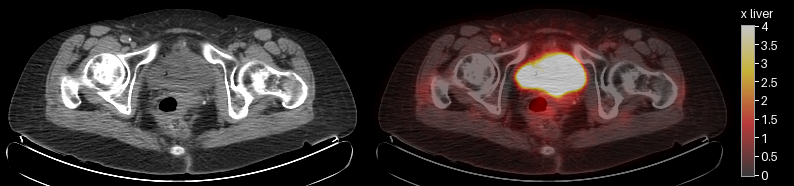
[18F]FDG PET/CT, axial slice; CT on the left, PET fused with CT on the right.
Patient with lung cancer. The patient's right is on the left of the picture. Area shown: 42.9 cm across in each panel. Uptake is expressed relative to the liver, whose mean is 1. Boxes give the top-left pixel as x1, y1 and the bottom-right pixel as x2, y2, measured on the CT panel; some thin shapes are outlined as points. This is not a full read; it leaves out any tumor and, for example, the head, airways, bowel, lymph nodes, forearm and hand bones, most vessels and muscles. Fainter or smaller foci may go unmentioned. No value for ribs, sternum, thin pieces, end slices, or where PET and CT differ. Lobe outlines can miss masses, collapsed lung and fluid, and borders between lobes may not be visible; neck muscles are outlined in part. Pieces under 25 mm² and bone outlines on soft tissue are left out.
Pelvis.
| Structure | Location | Uptake |
|---|---|---|
| urinary bladder | x1=149 y1=51 x2=213 y2=90 | peak above 4 times the liver's mean, the top of the scale |
| left femoral artery | x1=235 y1=42 x2=244 y2=46 | - |
| right external iliac or femoral artery | x1=120 y1=35 x2=129 y2=42 | - |
| left femoral vein | x1=228 y1=44 x2=236 y2=51 | - |
| right femoral vein | x1=130 y1=41 x2=135 y2=47 | - |
| left gluteus maximus | x1=201 y1=109 x2=310 y2=147 | mean uptake 0.3 times the liver's |
| right gluteus maximus | outline 52,103 70,111 105,115 128,124 151,136 156,147 146,149 107,135 60,125 49,117 48,110 | mean uptake 0.3 times the liver's |
| right gluteus medius | x1=51 y1=59 x2=63 y2=91 | - |
| right gluteus minimus | x1=70 y1=59 x2=74 y2=66 | - |
| left iliopsoas | x1=246 y1=44 x2=272 y2=62 | mean uptake 0.2 times the liver's |
| right iliopsoas | x1=99 y1=36 x2=120 y2=50 | mean uptake 0.3 times the liver's |
| left acetabulum, superior pubic ramus and ischium | outline 207,44 234,59 233,83 244,88 252,97 246,114 241,118 233,118 228,113 222,67 206,58 | mean uptake 0.3 times the liver's |
| right acetabulum, superior pubic ramus and ischium | outline 154,44 156,50 153,58 136,70 130,93 130,112 125,114 99,93 126,81 127,69 118,55 142,51 | mean uptake 0.3 times the liver's |
| coccyx or lowest sacrum | x1=171 y1=147 x2=183 y2=154 | - |
| left femur | x1=238 y1=61 x2=306 y2=108 | mean uptake 0.1 times the liver's |
| right femur | x1=61 y1=53 x2=124 y2=107 | mean uptake 0.2 times the liver's |